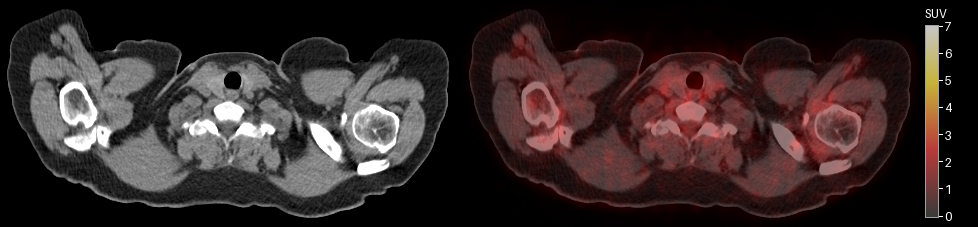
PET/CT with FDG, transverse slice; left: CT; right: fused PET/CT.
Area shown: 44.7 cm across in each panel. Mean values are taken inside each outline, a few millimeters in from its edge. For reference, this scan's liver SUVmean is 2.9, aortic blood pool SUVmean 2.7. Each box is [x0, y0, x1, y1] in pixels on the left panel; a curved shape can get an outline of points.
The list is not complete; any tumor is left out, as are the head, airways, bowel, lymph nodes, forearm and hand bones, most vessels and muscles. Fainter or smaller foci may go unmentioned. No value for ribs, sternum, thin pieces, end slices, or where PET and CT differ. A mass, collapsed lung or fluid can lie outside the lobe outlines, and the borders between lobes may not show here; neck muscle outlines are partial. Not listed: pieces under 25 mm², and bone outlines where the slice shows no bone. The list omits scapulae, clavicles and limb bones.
The slice passes through the thoracic inlet.
Left paraspinal muscles, [233, 138, 259, 166], mean SUV 0.9. Right paraspinal muscles, [193, 137, 220, 162], mean SUV 0.9. Vertebrae (parts of two levels), [213, 101, 243, 119] and [190, 120, 215, 134] and [236, 123, 265, 137], mean SUV 1.4. Left rib: [261, 125, 274, 133].